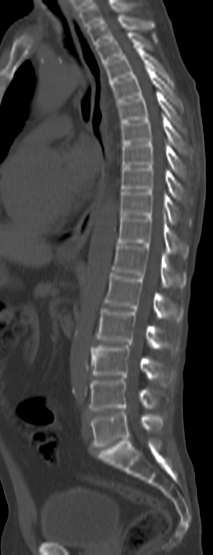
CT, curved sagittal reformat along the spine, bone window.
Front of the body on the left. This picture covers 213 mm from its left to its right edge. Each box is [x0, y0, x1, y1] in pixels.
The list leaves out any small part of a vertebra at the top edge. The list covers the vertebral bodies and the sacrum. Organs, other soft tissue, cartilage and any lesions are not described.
Vertebral bodies, top to bottom:
- T1: [80, 6, 100, 23]
- T2: [89, 23, 109, 41]
- T3: [97, 41, 119, 60]
- T4: [106, 58, 130, 80]
- T5: [112, 78, 139, 101]
- T6: [119, 99, 147, 121]
- T7: [122, 123, 149, 143]
- T8: [122, 145, 151, 164]
- T9: [122, 168, 152, 188]
- T10: [120, 192, 151, 215]
- T11: [119, 219, 151, 242]
- T12: [114, 246, 147, 272]
- L1: [106, 276, 141, 305]
- L2: [98, 311, 135, 341]
- L3: [92, 346, 129, 374]
- L4: [91, 381, 126, 410]
- L5: [92, 413, 127, 446]
- Sacrum and coccyx: [98, 438, 191, 545]